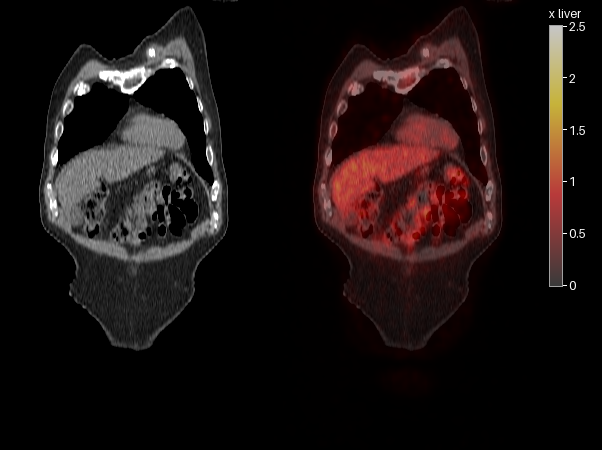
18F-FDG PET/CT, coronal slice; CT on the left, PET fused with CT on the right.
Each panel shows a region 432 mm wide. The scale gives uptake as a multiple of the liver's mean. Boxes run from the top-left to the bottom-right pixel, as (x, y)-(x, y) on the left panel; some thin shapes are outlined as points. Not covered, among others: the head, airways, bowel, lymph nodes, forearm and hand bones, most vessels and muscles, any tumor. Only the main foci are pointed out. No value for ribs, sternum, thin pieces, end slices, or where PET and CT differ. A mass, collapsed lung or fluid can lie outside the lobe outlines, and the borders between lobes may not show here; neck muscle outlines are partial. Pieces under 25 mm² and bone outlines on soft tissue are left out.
The plane lies in the front part of the trunk.
Gallbladder at (70, 206)-(82, 224). The liver is at (56, 147)-(162, 215), mean uptake on this slice 0.9 times the whole liver's mean. The right middle lobe is at (58, 106)-(126, 161), mean uptake 0.1 times the liver's. The left upper lobe is at outline (169, 69) (178, 69) (179, 72) (182, 72) (189, 90) (196, 100) (199, 115) (202, 119) (202, 130) (205, 134) (205, 158) (212, 175) (212, 183) (206, 180) (205, 177) (201, 177) (199, 172) (196, 171) (192, 150) (183, 125) (176, 118) (170, 118) (169, 115) (165, 115) (164, 111) (159, 111) (158, 108) (153, 108) (152, 105) (146, 105) (145, 102) (140, 102) (134, 96) (136, 91) (139, 91) (140, 87) (149, 78) (153, 78) (157, 72) (168, 72), mean uptake 0.1 times the liver's. The right upper lobe is at (76, 84)-(128, 108). Stomach: (149, 169)-(152, 171). The myocardium is at (156, 119)-(186, 149). The left ventricle is at (162, 125)-(181, 146), mean uptake 0.6 times the liver's. Right ventricle (121, 112)-(162, 149): mean uptake 0.6 times the liver's. Sternum at (119, 66)-(146, 93). Right ribs: (77, 84)-(78, 90) and (64, 103)-(71, 111) and (56, 125)-(62, 136) and (51, 150)-(57, 161). Left ribs: (168, 59)-(177, 68) and (187, 78)-(192, 90) and (198, 100)-(202, 111) and (203, 122)-(207, 133) and (206, 147)-(212, 165) and (214, 181)-(217, 186).